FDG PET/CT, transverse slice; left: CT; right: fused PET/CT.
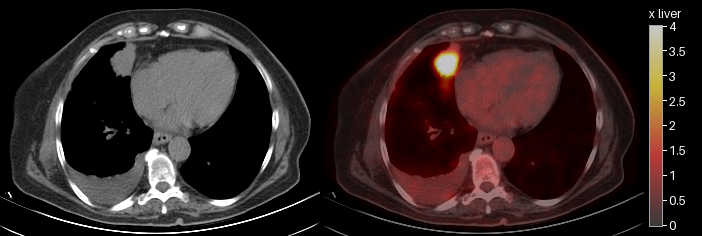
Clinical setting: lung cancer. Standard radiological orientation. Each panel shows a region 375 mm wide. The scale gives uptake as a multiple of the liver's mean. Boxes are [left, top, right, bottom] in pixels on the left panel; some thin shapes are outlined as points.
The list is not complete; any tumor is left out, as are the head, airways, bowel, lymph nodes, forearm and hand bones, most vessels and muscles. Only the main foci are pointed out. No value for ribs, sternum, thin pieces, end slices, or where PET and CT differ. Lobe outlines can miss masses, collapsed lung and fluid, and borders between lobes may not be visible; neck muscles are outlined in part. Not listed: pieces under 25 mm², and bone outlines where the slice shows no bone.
The slice passes through the chest.
Left lower lobe, [181, 79, 271, 197], mean uptake 0.3 times the liver's. Right lower lobe, [61, 97, 152, 177], mean uptake 0.4 times the liver's. Right middle lobe [68, 43, 133, 113]: mean uptake 0.3 times the liver's. Left upper lobe at outline 234,50 241,52 250,61 262,79 254,78 236,94 239,75 242,72 233,57 231,51. The myocardium is at outline 215,52 227,55 235,64 235,92 217,122 205,128 195,128 189,123 208,119 223,102 232,76 229,64 222,58 212,59 204,67 194,86 175,104 172,96 196,66. Left atrium at [158, 107, 187, 128]. Right atrium, [130, 68, 170, 117], mean uptake 0.8 times the liver's. Left ventricle, [176, 59, 231, 122], mean uptake 0.7 times the liver's. Right ventricle [150, 48, 211, 95]: mean uptake 0.7 times the liver's. The aorta is at [169, 137, 191, 160], mean uptake 0.8 times the liver's. Left deep back muscles [168, 200, 202, 212]: mean uptake 0.3 times the liver's. Right deep back muscles [129, 200, 159, 214]: mean uptake 0.4 times the liver's. Vertebra, [138, 154, 187, 204], mean uptake 1.0 times the liver's. Right ribs: [56, 101, 62, 125] and [56, 140, 64, 166] and [70, 183, 91, 205] and [113, 197, 132, 209]. The left ribs are at [257, 63, 271, 90] and [272, 110, 277, 130] and [261, 147, 272, 171] and [210, 199, 235, 205].
There is a focus of increased uptake in the right lung field, in or next to the right middle lobe (peak above 4 times the liver's mean, the top of the scale), at [109, 49, 135, 89].